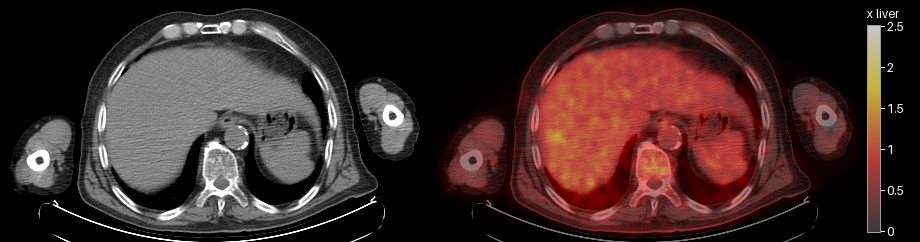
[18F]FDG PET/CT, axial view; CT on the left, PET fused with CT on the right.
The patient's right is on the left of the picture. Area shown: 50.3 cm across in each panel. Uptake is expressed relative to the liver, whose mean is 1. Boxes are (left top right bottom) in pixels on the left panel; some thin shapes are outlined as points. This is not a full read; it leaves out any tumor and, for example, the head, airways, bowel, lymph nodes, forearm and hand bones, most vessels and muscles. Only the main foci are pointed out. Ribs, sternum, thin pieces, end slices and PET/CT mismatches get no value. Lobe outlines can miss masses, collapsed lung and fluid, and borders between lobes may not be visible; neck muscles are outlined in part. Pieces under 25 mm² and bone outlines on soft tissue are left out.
Level of the lung bases and upper abdomen.
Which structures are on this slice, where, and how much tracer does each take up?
| Structure | Location | Uptake |
|---|---|---|
| liver | (106 47 304 190) | here 1.0 times the whole liver's mean |
| left lower lobe | outline 251,138 252,160 261,176 269,182 288,187 301,185 310,178 320,161 318,175 296,199 278,204 266,203 252,191 247,179 244,159 250,150 and (314 100 325 132) | mean uptake 0.4 times the liver's |
| right lower lobe | outline 202,139 197,150 194,183 178,205 169,208 146,206 133,199 123,187 135,192 141,202 166,192 177,184 193,146 | - |
| left upper lobe | (302 73 320 99) | - |
| spleen | (260 131 313 182) | mean uptake 0.9 times the liver's |
| stomach | (256 106 296 146) | mean uptake 0.6 times the liver's |
| aorta | (224 125 249 149) | mean uptake 0.7 times the liver's |
| inferior vena cava | (195 120 206 132) | - |
| left deep back muscles | (225 200 260 219) | mean uptake 0.3 times the liver's |
| right deep back muscles | (186 200 216 220) | mean uptake 0.4 times the liver's |
| left humerus | (383 105 402 125) | mean uptake 0.2 times the liver's |
| right humerus | (27 150 49 170) | mean uptake 0.2 times the liver's |
| sternum | (200 24 221 33) | - |
| vertebrae (parts of two levels) | (196 144 247 206) and (218 199 223 209) | mean uptake 1.1 times the liver's |
| right ribs | (109 63 123 84) and (98 106 104 131) and (99 146 107 168) and (113 188 138 212) and (162 208 183 219) | - |
| left ribs | (288 46 296 53) and (314 70 327 90) and (329 103 335 128) and (325 140 332 166) and (289 187 318 211) and (253 198 275 212) | - |